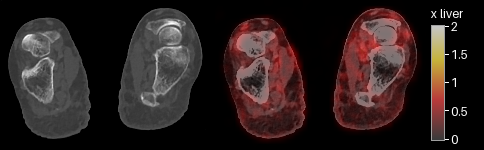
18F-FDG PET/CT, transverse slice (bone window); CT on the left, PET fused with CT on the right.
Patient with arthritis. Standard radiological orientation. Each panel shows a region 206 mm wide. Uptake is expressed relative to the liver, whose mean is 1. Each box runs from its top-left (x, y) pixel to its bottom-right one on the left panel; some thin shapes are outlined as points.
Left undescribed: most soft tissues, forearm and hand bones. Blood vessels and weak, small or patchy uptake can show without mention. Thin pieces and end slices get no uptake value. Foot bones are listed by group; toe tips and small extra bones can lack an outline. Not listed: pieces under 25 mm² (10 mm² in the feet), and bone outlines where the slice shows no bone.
Ankle or foot level.
[{"structure": "left tarsal bones", "location": "(141, 18) to (189, 106)", "uptake": "about 0.1 x liver"}, {"structure": "right tarsal bones", "location": "(21, 30) to (58, 103)", "uptake": "about 0.1 x liver"}]